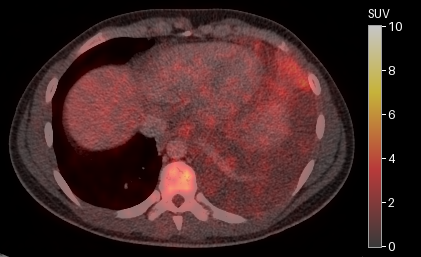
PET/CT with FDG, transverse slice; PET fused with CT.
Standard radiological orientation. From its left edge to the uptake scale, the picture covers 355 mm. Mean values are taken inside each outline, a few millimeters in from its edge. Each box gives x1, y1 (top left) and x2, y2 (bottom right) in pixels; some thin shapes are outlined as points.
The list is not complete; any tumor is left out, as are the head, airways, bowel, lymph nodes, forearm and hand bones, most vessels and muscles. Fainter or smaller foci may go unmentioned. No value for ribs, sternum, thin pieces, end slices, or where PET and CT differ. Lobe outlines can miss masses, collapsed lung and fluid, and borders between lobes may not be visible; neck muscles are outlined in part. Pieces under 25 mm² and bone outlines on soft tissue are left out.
Level of the lung bases and upper abdomen.
[{"structure": "liver", "location": "x1=65 y1=67 x2=142 y2=148", "uptake": "mean SUV 1.9"}, {"structure": "lower lobe of the right lung", "location": "x1=52 y1=76 x2=161 y2=208", "uptake": "mean SUV 0.6"}, {"structure": "middle lobe of the right lung", "location": "outline 117,38 141,38 153,43 135,51 127,60 102,61 77,77 74,75 64,86 58,85 75,59 98,44", "uptake": "mean SUV 0.4"}, {"structure": "spleen", "location": "x1=252 y1=106 x2=285 y2=145"}, {"structure": "heart muscle", "location": "x1=186 y1=50 x2=265 y2=120", "uptake": "mean SUV 1.5"}, {"structure": "left ventricle", "location": "x1=215 y1=58 x2=258 y2=97", "uptake": "mean SUV 1.6"}, {"structure": "right ventricle", "location": "x1=146 y1=41 x2=242 y2=98", "uptake": "mean SUV 1.4"}, {"structure": "aorta", "location": "x1=166 y1=140 x2=187 y2=158", "uptake": "mean SUV 1.9"}, {"structure": "IVC", "location": "x1=142 y1=115 x2=165 y2=137", "uptake": "mean SUV 1.1"}, {"structure": "left paraspinal muscles", "location": "x1=183 y1=215 x2=228 y2=237", "uptake": "mean SUV 0.7"}, {"structure": "right paraspinal muscles", "location": "x1=132 y1=213 x2=174 y2=234", "uptake": "mean SUV 1.1"}, {"structure": "vertebrae (parts of two levels)", "location": "x1=149 y1=162 x2=207 y2=218 and x1=174 y1=216 x2=181 y2=228", "uptake": "mean SUV 3.9"}, {"structure": "right ribs", "location": "x1=78 y1=33 x2=104 y2=54 and x1=46 y1=79 x2=56 y2=101 and x1=45 y1=124 x2=51 y2=146 and x1=55 y1=172 x2=79 y2=205 and outline 155,191 159,192 158,200 144,211 136,215 120,215 122,210 138,206"}, {"structure": "left ribs", "location": "x1=279 y1=42 x2=287 y2=51 and x1=309 y1=75 x2=319 y2=94 and x1=317 y1=116 x2=322 y2=138 and x1=292 y1=161 x2=311 y2=195 and outline 198,193 216,209 239,216 241,220 228,222 215,217 196,199"}]
A focus of increased uptake lies in the lower chest or upper abdomen, left of the midline, next to a left rib, at x1=301 y1=80 x2=306 y2=85; SUV up to 4.3 here.